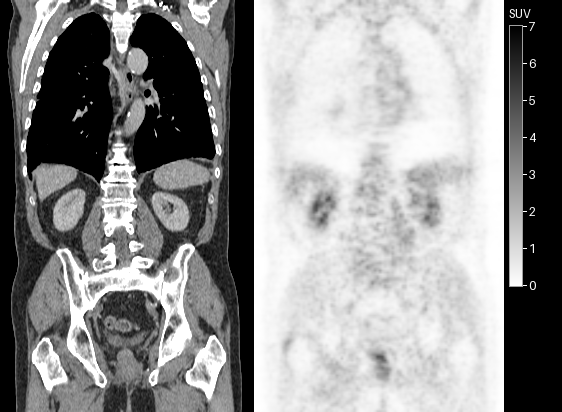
PET/CT with FDG, coronal view; CT on the left, PET in inverted gray scale on the right.
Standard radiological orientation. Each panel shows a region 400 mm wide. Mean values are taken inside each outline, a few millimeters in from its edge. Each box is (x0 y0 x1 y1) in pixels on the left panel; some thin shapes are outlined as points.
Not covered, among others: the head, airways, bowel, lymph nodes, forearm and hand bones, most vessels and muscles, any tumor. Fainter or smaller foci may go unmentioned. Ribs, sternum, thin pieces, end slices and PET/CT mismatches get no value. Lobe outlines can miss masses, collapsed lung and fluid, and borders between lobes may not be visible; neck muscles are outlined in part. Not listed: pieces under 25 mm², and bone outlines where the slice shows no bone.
The plane lies in the back part of the trunk.
Outlined structures:
Left kidney: (152 191 188 229); SUVmean 2.5, above the liver
Right kidney: (53 187 85 229); SUVmean 3.1, above the liver
Liver: (34 165 76 199); SUVmean 1.8
Left lower lobe: (133 75 214 171); SUVmean 0.3, well below the liver
Right lower lobe: (26 81 111 181); SUVmean 0.4, well below the liver
Left upper lobe: (131 13 200 85); SUVmean 0.3, well below the liver
Right upper lobe: (37 13 108 98); SUVmean 0.4, well below the liver
Spleen: (153 159 209 188); SUVmean 1.9, similar to the liver
Aorta: (124 97 144 136) and (127 49 148 74); SUVmean 1.3, below the liver
Left gluteus medius: (188 255 221 332); SUVmean 1.1
Right gluteus medius: (30 255 61 340); SUVmean 0.9
Left gluteus minimus: outline 185,296 191,312 198,322 201,334 197,334 192,329 185,314 185,309 183,308 183,298; SUVmean 1.2
Right gluteus minimus: (51 331 60 336) and (65 303 67 310)
Left psoas: (136 197 161 250); SUVmean 2.0
Left iliopsoas: (166 260 169 272)
Right psoas: (82 199 100 254); SUVmean 0.8
Left ilium, acetabulum and ischium: outline 183,243 191,243 194,247 187,260 186,278 182,288 182,312 190,334 189,338 185,339 179,355 166,360 158,367 156,383 150,385 149,373 158,366 159,345 164,322 166,321 166,311 160,301 160,294 164,281 169,283 178,276 178,270 172,265 172,262 178,252 178,247; SUVmean 0.7
Right ilium, acetabulum and ischium: outline 65,247 83,273 83,291 90,305 90,308 87,308 82,315 83,325 88,331 95,362 100,372 104,375 104,387 100,387 95,383 94,376 87,370 82,361 68,349 68,330 72,323 70,296 68,295 68,288 64,278 63,264 56,252 57,249 64,249; SUVmean 0.7
Sacrum: (84 270 161 306); SUVmean 1.3
Left femur: (186 335 225 400) and (177 335 189 347); SUVmean 0.4
Right femur: (32 337 66 390); SUVmean 0.4
Left humerus: (188 0 215 10); SUVmean 0.3
Left scapula: (188 2 208 25) and (215 71 218 83); SUVmean 0.5
Right scapula: outline 39,0 69,1 60,3 49,20 45,22 42,33 31,54 25,73 23,89 20,91 23,54 36,20 35,6; SUVmean 0.6
Vertebrae (parts of 12 levels): (96 0 115 8) and (128 0 144 8) and (114 13 119 16) and (123 13 129 16) and (111 15 132 31) and (114 32 129 46) and (117 47 125 53) and (115 142 122 145) and (109 148 128 164) and (103 167 135 181) and (101 184 135 201) and (101 202 135 222) and (105 221 132 235) and (129 240 142 250) and (101 243 114 254) and (92 253 115 271) and (122 257 151 271); SUVmean 1.6
Right ribs: (91 0 94 3) and (104 13 110 20) and (62 19 71 27) and (51 37 56 44) and (42 51 47 61) and (37 67 42 76) and (33 82 39 93) and (29 99 34 111) and (25 118 29 128) and (21 140 25 151) and (23 167 27 175) and (29 197 34 203)
Left ribs: (147 0 154 5) and (132 13 138 21) and (171 22 181 31) and (187 41 193 50) and (196 58 200 68) and (200 75 206 83) and (204 90 209 100) and (208 107 214 117) and (211 124 216 136) and (215 144 220 154) and (215 169 218 177) and (208 195 212 201)
On PET there is increased uptake at (171 217 174 218) and (175 204 177 207), in or next to the left kidney (highest among them: peak SUV 4.2 in this picture). On PET there is increased uptake at (59 200 66 211), (65 213 72 222) and (72 197 75 201), in or next to the right kidney (brightest of these: peak SUV 4.9 in this picture).